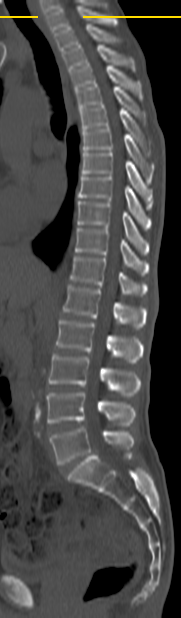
Sagittal CT along the spine; the yellow line, broken over the vertebra, marks the level of the next picture.
The line runs through the body of T1.
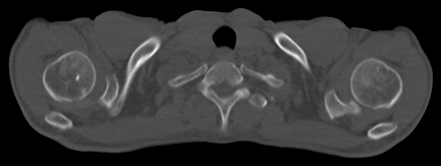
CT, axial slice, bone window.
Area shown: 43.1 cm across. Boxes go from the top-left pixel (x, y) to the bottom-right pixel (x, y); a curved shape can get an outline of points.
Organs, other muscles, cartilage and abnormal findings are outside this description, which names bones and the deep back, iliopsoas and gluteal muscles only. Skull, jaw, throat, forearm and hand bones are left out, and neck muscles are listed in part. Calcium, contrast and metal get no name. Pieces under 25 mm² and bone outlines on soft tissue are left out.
[{"structure": "T1 vertebra", "location": "(197, 63) to (248, 128)"}, {"structure": "part of T2", "location": "(249, 94) to (265, 107)"}, {"structure": "left 1st rib", "location": "(265, 75) to (282, 87)"}, {"structure": "right 1st rib", "location": "(169, 65) to (206, 87)"}, {"structure": "left clavicle", "location": "(272, 31) to (307, 67)"}, {"structure": "right clavicle", "location": "outline (155, 34) (161, 36) (161, 44) (134, 72) (116, 112) (112, 114) (126, 82) (133, 52)"}, {"structure": "left humerus", "location": "(350, 58) to (402, 109)"}, {"structure": "right humerus", "location": "(43, 50) to (95, 102)"}, {"structure": "left scapula", "location": "(325, 91) to (365, 120) and (367, 123) to (396, 140)"}, {"structure": "right scapula", "location": "(79, 79) to (118, 113) and (45, 112) to (72, 130)"}, {"structure": "left deep back muscles", "location": "(231, 103) to (257, 128)"}, {"structure": "right deep back muscles", "location": "(188, 100) to (216, 125)"}]